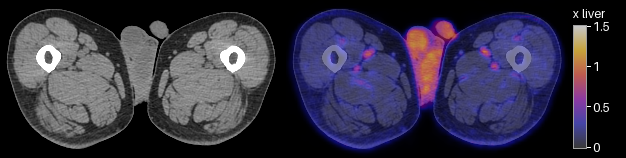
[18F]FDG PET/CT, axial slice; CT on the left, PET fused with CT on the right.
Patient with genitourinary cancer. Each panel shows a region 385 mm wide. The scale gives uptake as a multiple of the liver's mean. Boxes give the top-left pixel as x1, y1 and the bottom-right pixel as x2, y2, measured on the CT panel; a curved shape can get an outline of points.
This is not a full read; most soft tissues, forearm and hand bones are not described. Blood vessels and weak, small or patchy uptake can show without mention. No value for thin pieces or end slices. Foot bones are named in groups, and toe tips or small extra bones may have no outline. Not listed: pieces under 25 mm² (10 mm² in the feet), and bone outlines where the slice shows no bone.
The slice passes through the thighs.
The left femur is at x1=220 y1=45 x2=244 y2=72, about 0.2 x liver. The right femur is at x1=36 y1=44 x2=60 y2=72, about 0.2 x liver.